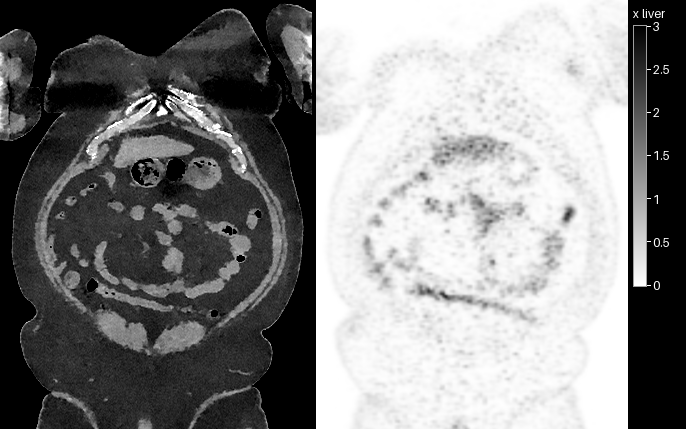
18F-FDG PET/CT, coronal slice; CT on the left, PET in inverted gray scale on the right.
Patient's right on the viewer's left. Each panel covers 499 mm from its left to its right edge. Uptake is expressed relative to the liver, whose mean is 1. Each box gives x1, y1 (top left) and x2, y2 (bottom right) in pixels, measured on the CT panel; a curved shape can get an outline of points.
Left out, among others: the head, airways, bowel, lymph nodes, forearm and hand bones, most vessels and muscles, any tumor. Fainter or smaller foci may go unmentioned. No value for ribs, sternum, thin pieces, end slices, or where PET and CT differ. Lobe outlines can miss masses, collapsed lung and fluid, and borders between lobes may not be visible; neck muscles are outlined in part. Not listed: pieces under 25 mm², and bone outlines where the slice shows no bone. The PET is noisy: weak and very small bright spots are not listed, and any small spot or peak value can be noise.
The plane lies in the front part of the trunk.
Structures:
- Liver: x1=113 y1=134 x2=193 y2=167; here 1.1 times the whole liver's mean
- Stomach: x1=182 y1=156 x2=221 y2=188 and x1=130 y1=158 x2=163 y2=187 and x1=168 y1=161 x2=172 y2=168; mean uptake 0.3 times the liver's
There is also increased uptake at x1=249 y1=210 x2=254 y2=219 (peak uptake 2.5 times the liver's mean), outside the named organs.